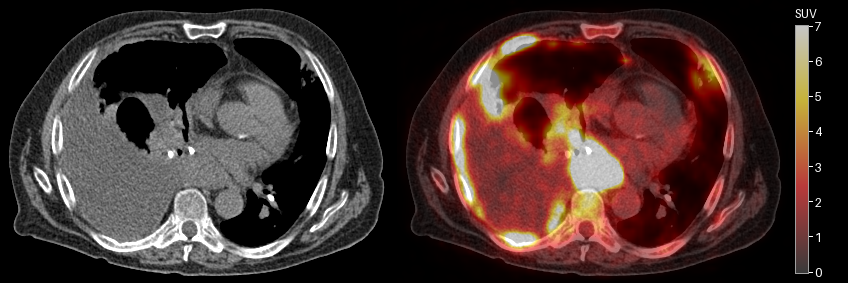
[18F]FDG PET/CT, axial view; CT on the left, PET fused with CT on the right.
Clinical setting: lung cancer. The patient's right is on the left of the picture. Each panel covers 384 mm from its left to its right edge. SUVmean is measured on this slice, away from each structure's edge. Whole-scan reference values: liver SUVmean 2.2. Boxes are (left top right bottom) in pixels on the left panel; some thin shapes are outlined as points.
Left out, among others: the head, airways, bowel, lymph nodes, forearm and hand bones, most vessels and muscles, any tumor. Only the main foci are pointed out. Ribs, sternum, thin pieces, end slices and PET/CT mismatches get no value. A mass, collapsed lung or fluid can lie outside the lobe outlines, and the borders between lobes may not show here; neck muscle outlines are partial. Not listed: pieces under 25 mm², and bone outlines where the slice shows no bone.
The slice passes through the chest.
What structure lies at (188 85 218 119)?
Right atrium, SUVmean 2.0, similar to the liver.
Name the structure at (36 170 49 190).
Right scapula.
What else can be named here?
Left upper lobe: outline 239,39 275,40 292,48 295,51 294,63 287,71 291,95 302,104 312,99 327,99 329,130 324,166 313,189 298,179 263,179 293,150 300,129 299,108 284,87 237,50 234,42; SUVmean 0.8, well below the liver
Right deep back muscles: (148 244 181 260); SUVmean 1.1
Right ribs: outline 93,51 95,53 90,60 89,66 85,68 78,83 68,90 71,77 83,59 and (53 119 61 153) and (57 174 75 209) and outline 171,216 173,224 153,245 142,249 108,249 93,235 109,237 119,244 136,242 155,233
Sternum: (184 23 224 38)
Left atrium: (207 137 262 172); SUVmean 1.9, similar to the liver
Left deep back muscles: (191 245 227 263); SUVmean 1.2
Left lower lobe: (220 180 313 246); SUVmean 0.9, below the liver
Left scapula: (311 195 345 230)
Left ventricle: (253 125 256 133)
Left ribs: outline 307,51 318,60 326,73 332,88 332,101 328,98 324,84 and (327 128 335 158) and (307 179 326 216) and (206 221 219 239) and (230 239 289 256)
Right ventricle: (237 80 282 115); SUVmean 0.8, well below the liver
Vertebrae (parts of two levels): (157 190 220 252) and (183 245 190 258)
Aorta: (216 100 249 135) and (214 188 242 218); SUVmean 1.8, below the liver
Myocardium: (256 111 296 159); SUVmean 1.6, below the liver
Increased uptake in the chest, near the midline, next to the spine covers (145 102 227 240) (peak above SUV 7, the top of the scale). Increased uptake in the chest, right of the midline covers (72 33 143 123) (peak above SUV 7, the top of the scale). Focal uptake in the chest, right of the midline, next to a right rib, at (97 228 143 248): peak above SUV 7, the top of the scale. An area of increased uptake lies in the chest, right of the midline, covering (54 112 88 220); peak above SUV 7, the top of the scale. A focus of increased uptake lies in the chest, left of the midline, next to a left rib and the left upper lobe, at (295 52 323 88); peak SUV 5.1 in this picture. There is a focus of increased uptake in the chest, left of the midline (peak SUV 4.2 in this picture), at (225 58 231 62).